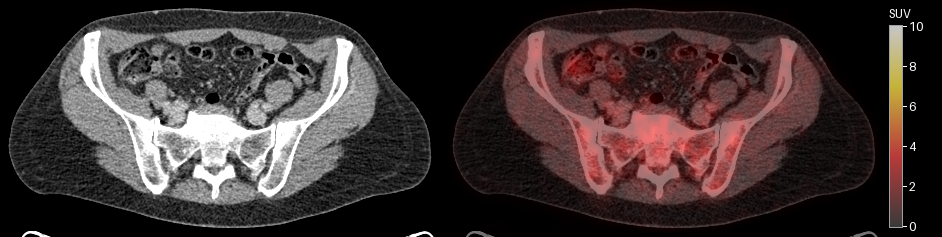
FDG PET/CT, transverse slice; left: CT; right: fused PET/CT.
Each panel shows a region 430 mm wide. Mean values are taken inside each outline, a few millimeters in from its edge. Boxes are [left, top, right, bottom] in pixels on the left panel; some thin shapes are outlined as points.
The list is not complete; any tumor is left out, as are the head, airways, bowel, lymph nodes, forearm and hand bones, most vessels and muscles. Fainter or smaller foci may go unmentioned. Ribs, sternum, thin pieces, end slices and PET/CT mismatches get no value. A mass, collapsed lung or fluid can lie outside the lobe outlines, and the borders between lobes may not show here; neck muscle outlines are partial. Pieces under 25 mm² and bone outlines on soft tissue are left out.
Pelvis.
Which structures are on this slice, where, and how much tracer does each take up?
Left iliac artery: [262, 103, 271, 111]. Right iliac artery at [163, 101, 170, 107]. The left iliac vein is at [248, 108, 267, 124], SUVmean 1.8. Right iliac vein at [165, 105, 181, 116]. Left deep back muscles, [222, 180, 254, 202], SUVmean 1.0. Right deep back muscles, [172, 177, 208, 201], SUVmean 1.0. The left gluteus maximus is at [286, 146, 341, 191], SUVmean 0.8. Right gluteus maximus, [94, 148, 137, 185], SUVmean 0.8. The left gluteus medius is at outline 357,65 367,68 373,78 370,116 364,124 297,162 295,155 306,132 315,121 345,99, SUVmean 1.1. Right gluteus medius, [60, 74, 133, 156], SUVmean 1.0. Right gluteus minimus: [77, 54, 80, 62]. Left iliacus outline 331,52 336,57 336,77 327,99 301,116 283,116 283,112 305,92 319,87: SUVmean 1.2. Left psoas [265, 80, 291, 107]: SUVmean 1.1. Right iliopsoas, [100, 65, 167, 114], SUVmean 1.2. Left ilium, outline 337,38 351,43 345,63 347,84 341,96 302,132 284,184 268,196 258,190 258,183 268,174 272,164 277,125 308,117 328,99 337,77, SUVmean 2.4. Right ilium outline 94,31 100,31 97,67 108,96 125,111 153,120 151,144 159,155 162,171 167,175 167,185 159,193 154,193 141,177 126,121 89,88 81,74 85,35: SUVmean 2.3. The sacrum is at [154, 112, 274, 197], SUVmean 2.6.